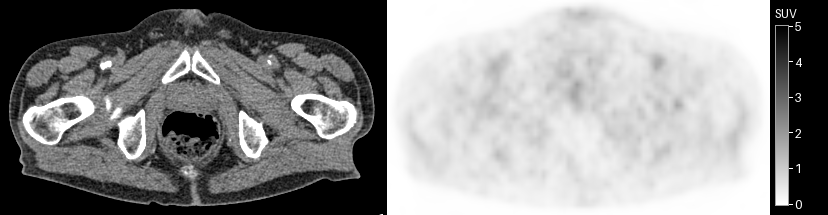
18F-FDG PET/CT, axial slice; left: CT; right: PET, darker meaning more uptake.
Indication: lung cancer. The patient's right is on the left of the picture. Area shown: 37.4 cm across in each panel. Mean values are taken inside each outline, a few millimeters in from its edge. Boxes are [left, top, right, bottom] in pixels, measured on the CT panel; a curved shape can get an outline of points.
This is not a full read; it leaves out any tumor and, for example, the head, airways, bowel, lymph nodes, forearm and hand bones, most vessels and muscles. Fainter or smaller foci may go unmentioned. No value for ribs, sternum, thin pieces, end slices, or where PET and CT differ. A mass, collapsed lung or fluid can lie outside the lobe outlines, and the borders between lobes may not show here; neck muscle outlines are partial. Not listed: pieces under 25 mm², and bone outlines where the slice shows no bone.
Pelvis.
Outlined structures:
- Left gluteus maximus: [211, 143, 347, 191]; SUVmean 0.6
- Right gluteus maximus: [35, 146, 173, 191]; SUVmean 0.5
- Left iliopsoas: [288, 70, 311, 88]; SUVmean 0.7
- Right iliopsoas: [68, 70, 93, 91]; SUVmean 0.7
- Left ischium: [238, 110, 267, 157]; SUVmean 0.8
- Left pubic bone: [192, 50, 219, 85]; SUVmean 0.9
- Right ischium: [118, 109, 145, 159]; SUVmean 0.6
- Right pubic bone: [162, 50, 190, 83]; SUVmean 1.2
- Coccyx or lowest sacrum: [185, 167, 194, 176]
- Left femur: [290, 93, 355, 138]; SUVmean 0.6
- Right femur: [23, 95, 95, 144] and [105, 97, 111, 111]; SUVmean 0.6